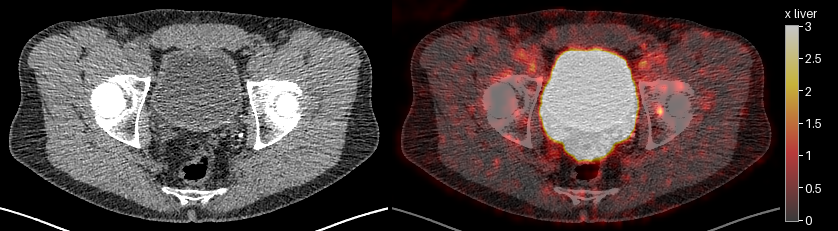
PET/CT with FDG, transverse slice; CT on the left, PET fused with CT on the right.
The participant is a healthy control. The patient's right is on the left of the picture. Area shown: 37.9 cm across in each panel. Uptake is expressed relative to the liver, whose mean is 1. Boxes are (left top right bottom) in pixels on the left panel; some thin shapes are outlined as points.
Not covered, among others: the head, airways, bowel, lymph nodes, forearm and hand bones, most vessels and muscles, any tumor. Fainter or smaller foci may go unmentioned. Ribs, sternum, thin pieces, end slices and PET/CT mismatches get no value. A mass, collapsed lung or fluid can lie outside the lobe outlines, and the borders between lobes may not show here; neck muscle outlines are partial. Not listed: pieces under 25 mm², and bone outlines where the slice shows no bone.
Pelvis.
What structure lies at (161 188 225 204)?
Sacrum.
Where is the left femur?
At (277 96 297 113).
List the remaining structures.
Right gluteus maximus: (49 128 168 208); mean uptake 0.2 times the liver's
Right femur: (89 81 125 116); mean uptake 0.1 times the liver's
Right iliopsoas: (89 39 133 71); mean uptake 0.3 times the liver's
Left ilium and acetabulum: (246 78 302 148); mean uptake 0.4 times the liver's
Urinary bladder: (152 50 240 124); peak above 3 times the liver's mean, the top of the scale
Right gluteus minimus: outline 75,94 79,95 88,113 96,121 102,131 100,133 89,127 75,107 72,102 72,97
Right ilium and acetabulum: (95 74 150 147); mean uptake 0.4 times the liver's
Left external iliac or femoral vein: (248 54 262 73)
Right gluteus medius: (37 72 83 140); mean uptake 0.3 times the liver's
Left gluteus minimus: outline 315,83 319,91 316,113 310,125 302,133 297,134 298,123 311,105 311,91
Left external iliac or femoral artery: (261 46 273 59)
Left gluteus medius: (302 63 353 145); mean uptake 0.2 times the liver's
Left iliopsoas: (261 42 304 77); mean uptake 0.3 times the liver's
Right external iliac or femoral artery: (125 43 137 57)
Left gluteus maximus: outline 340,126 341,148 324,170 250,204 218,204 218,200 227,195 241,178 255,169 275,158 311,148; mean uptake 0.2 times the liver's
Right external iliac or femoral vein: (135 51 151 68)
Increased uptake in or close to the urinary bladder lies at (147 49 245 160); peak above 3 times the liver's mean, the top of the scale. The bladder's uptake reaches beyond its CT outline.